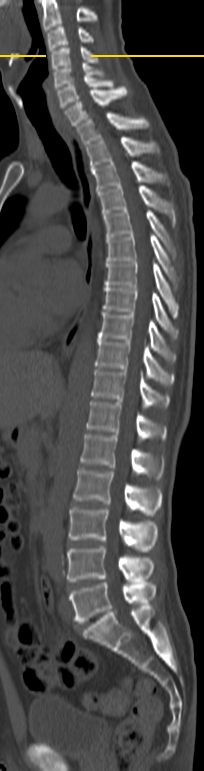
Sagittal CT along the spine; the yellow line, broken over the vertebra, marks the level of the next picture.
Level: C4.
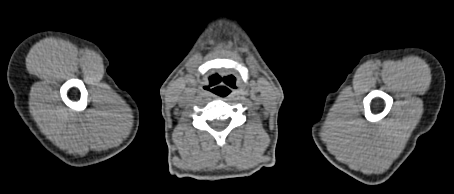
Axial CT, soft-tissue window.
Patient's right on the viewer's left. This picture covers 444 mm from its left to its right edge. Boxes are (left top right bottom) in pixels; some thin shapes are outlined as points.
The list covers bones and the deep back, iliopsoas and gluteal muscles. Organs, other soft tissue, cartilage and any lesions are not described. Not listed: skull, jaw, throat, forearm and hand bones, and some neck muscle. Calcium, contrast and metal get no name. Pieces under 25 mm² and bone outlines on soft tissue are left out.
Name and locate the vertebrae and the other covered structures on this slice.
Labeled structures:
C4 vertebra: (193 100 245 145)
Left humerus: (363 90 392 122)
Right humerus: (60 78 87 110)